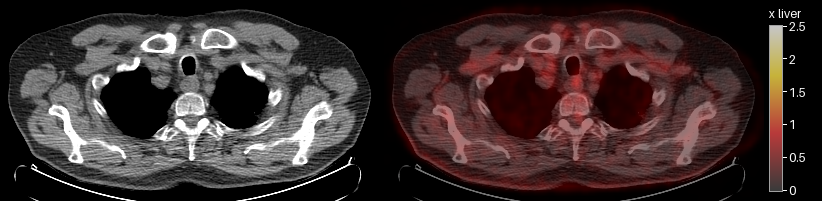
FDG PET/CT, axial slice; CT on the left, PET fused with CT on the right.
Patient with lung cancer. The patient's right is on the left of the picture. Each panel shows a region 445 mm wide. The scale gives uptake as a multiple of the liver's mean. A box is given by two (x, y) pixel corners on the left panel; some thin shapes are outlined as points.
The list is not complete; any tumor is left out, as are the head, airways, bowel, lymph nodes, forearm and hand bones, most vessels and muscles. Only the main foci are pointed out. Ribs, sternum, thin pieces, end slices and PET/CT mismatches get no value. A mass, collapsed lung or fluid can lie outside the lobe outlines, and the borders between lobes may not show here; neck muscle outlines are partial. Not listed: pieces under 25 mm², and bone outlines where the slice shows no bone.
Level of the thoracic inlet.
Outlined structures:
- Upper lobe of the left lung: (213, 68)-(267, 128); about 0.2 x liver
- Upper lobe of the right lung: (101, 68)-(175, 138); about 0.3 x liver
- Left lobe of the thyroid: (185, 49)-(199, 55)
- Right lobe of the thyroid: (178, 50)-(184, 56)
- Left paraspinal muscles: (197, 134)-(221, 158); about 0.2 x liver
- Right paraspinal muscles: (160, 134)-(186, 158); about 0.3 x liver
- Left clavicle: (201, 29)-(237, 48); about 0.4 x liver
- Right clavicle: (139, 34)-(175, 52); about 0.3 x liver
- Left scapula: outline (320, 102) (326, 102) (332, 108) (332, 114) (314, 124) (313, 140) (304, 163) (293, 162) (299, 148) (296, 141) (283, 141) (262, 149) (248, 150) (255, 144) (267, 144) (277, 138) (290, 136) (300, 127) (310, 108); about 0.3 x liver
- Right scapula: outline (55, 103) (67, 109) (72, 125) (79, 135) (85, 139) (97, 138) (114, 145) (122, 151) (123, 156) (118, 151) (99, 144) (86, 143) (79, 148) (82, 161) (70, 160) (71, 144) (64, 132) (63, 121) (49, 113) (50, 107); about 0.4 x liver
- Vertebrae (parts of two levels): (176, 93)-(204, 115) and (198, 119)-(207, 126) and (175, 120)-(184, 126) and outline (205, 125) (193, 144) (193, 158) (190, 159) (188, 135) (177, 126) (195, 129) and (207, 126)-(220, 139) and (164, 129)-(176, 140); about 0.5 x liver
- Right ribs: (117, 58)-(138, 71) and (93, 75)-(108, 89) and (94, 100)-(105, 116) and (155, 131)-(162, 139)
- Left ribs: (242, 65)-(263, 80) and (268, 91)-(280, 105) and (246, 119)-(272, 135) and (217, 123)-(236, 134)